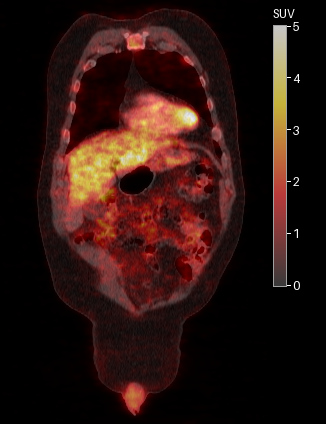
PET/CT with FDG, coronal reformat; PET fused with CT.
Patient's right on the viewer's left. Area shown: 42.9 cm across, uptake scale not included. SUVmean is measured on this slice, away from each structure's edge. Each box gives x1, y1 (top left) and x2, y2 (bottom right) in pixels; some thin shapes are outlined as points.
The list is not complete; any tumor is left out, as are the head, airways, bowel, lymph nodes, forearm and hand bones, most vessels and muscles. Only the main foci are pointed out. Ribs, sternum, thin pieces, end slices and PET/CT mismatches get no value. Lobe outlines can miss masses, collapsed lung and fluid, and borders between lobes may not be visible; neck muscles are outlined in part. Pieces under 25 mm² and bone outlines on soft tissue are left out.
The plane lies in the front part of the trunk.
On this slice:
- Gallbladder: x1=82 y1=197 x2=100 y2=219; SUVmean 1.1
- Liver: x1=64 y1=133 x2=171 y2=232; SUVmean 2.9
- Right middle lobe: x1=68 y1=94 x2=122 y2=149; SUVmean 0.4
- Left upper lobe: x1=136 y1=51 x2=211 y2=125 and x1=214 y1=143 x2=220 y2=155; SUVmean 0.4
- Right upper lobe: x1=77 y1=51 x2=130 y2=95; SUVmean 0.3
- Stomach: x1=117 y1=148 x2=196 y2=194; SUVmean 0.9
- Myocardium: x1=168 y1=103 x2=198 y2=132; SUVmean 3.0
- Left ventricle: x1=181 y1=113 x2=194 y2=127
- Right ventricle: x1=125 y1=92 x2=178 y2=136; SUVmean 2.1
- Sternum: x1=126 y1=34 x2=144 y2=50
- Right ribs: x1=73 y1=81 x2=79 y2=89 and x1=70 y1=101 x2=74 y2=112 and x1=63 y1=129 x2=67 y2=142
- Left ribs: x1=184 y1=56 x2=193 y2=65 and x1=200 y1=77 x2=205 y2=85 and x1=208 y1=99 x2=211 y2=110 and x1=213 y1=128 x2=221 y2=136